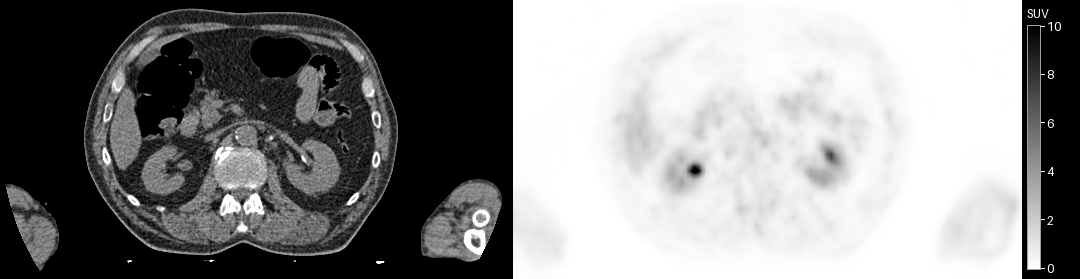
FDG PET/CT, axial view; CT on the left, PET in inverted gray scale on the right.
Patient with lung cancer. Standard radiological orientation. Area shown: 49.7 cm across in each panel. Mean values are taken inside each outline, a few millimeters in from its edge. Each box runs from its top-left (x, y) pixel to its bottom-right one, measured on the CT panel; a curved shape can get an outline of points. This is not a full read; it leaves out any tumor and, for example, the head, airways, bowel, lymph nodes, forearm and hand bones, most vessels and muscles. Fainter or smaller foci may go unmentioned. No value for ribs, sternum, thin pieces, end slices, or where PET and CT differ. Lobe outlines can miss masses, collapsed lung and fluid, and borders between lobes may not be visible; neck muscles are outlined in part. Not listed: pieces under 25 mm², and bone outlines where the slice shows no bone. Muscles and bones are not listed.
Abdomen.
Structures:
Left kidney: (284, 140) to (339, 193); SUVmean about 2.8
Right kidney: (141, 147) to (183, 193); SUVmean about 2.1
Liver: (109, 88) to (140, 169); SUVmean about 1.9
Pancreas: (200, 91) to (220, 127); SUVmean about 1.2
Aorta: (235, 125) to (256, 144); SUVmean about 1.8
Inferior vena cava: (206, 131) to (217, 139)
On PET there is increased uptake at (312, 148) to (325, 164), in or next to the left kidney (peak SUV 7.5 in this picture). Increased uptake in or close to the right kidney lies at (174, 163) to (189, 177); peak over SUV 10, where the scale ends.